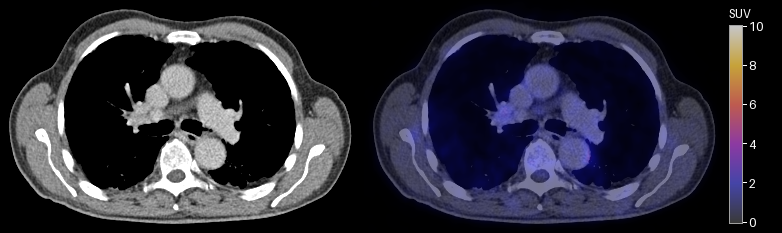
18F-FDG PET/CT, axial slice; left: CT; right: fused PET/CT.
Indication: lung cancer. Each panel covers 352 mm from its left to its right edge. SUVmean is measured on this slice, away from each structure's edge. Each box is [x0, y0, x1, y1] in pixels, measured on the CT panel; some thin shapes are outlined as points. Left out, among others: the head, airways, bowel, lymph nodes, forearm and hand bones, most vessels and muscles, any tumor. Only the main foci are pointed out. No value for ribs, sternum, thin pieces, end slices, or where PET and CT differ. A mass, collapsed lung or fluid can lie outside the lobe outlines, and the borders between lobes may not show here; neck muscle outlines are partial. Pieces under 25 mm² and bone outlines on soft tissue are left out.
Thoracic level.
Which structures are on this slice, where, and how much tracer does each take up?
Structures:
Left lower lobe: [208, 145, 286, 187]; SUVmean 0.9
Right lower lobe: [79, 136, 161, 189]; SUVmean 0.8
Left upper lobe: [187, 42, 295, 156]; SUVmean 0.5
Right upper lobe: [65, 36, 172, 161]; SUVmean 0.6
Aorta: [161, 65, 194, 98] and [195, 137, 226, 169]; SUVmean 1.2
Pulmonary artery: [198, 93, 235, 140]; SUVmean 1.3
Left deep back muscles: [182, 190, 215, 209]; SUVmean 0.7
Right deep back muscles: [141, 191, 172, 210]; SUVmean 0.8
Left scapula: outline 320,144 323,149 309,160 307,172 303,179 272,205 278,196 286,192 301,178 311,148
Right scapula: outline 39,129 43,129 48,136 52,164 65,182 74,189 75,195 53,170 48,158 48,148 36,135 36,131
Sternum: [168, 31, 198, 44]
Vertebra: outline 175,139 189,151 189,172 204,182 207,189 190,186 175,193 164,187 155,187 145,192 145,187 161,180 162,148; SUVmean 1.6
Right ribs: [81, 33, 115, 60] and [59, 104, 63, 133] and [64, 151, 72, 172] and [81, 182, 107, 200]
Left ribs: [261, 47, 295, 98] and [295, 127, 301, 147] and [285, 156, 294, 170] and [192, 162, 199, 172] and [241, 184, 274, 200]